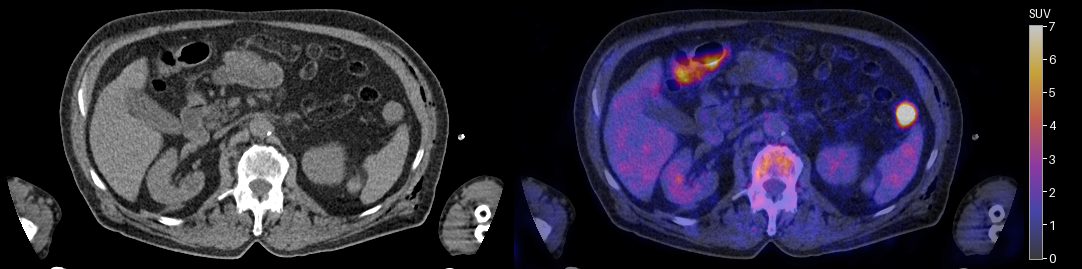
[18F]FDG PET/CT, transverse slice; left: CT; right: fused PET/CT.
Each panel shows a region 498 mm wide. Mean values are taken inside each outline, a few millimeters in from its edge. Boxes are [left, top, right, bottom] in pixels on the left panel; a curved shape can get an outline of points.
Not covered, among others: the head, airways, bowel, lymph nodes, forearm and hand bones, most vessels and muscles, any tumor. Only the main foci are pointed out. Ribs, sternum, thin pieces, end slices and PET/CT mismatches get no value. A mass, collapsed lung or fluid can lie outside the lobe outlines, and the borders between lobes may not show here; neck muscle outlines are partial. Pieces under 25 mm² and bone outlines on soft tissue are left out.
Abdominal level.
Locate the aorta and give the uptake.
At [249, 116, 271, 137]; SUVmean 1.4.
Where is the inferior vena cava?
At [214, 127, 228, 137].
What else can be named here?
Gallbladder: [127, 90, 173, 129]; SUVmean 1.0
Right kidney: [147, 150, 203, 204]; SUVmean 2.1
Liver: [89, 56, 163, 201]; SUVmean 1.9
Vertebrae (parts of two levels): [220, 145, 288, 212] and outline 248,196 260,204 269,198 274,201 273,211 269,207 263,212 260,218 260,234 257,235 254,234 254,212 250,207 244,209; SUVmean 3.4
Left psoas: [288, 161, 294, 186]
Pancreas: [204, 99, 230, 127]; SUVmean 1.1
Spleen: [360, 125, 408, 203] and [354, 175, 360, 186]; SUVmean 2.1
Left deep back muscles: [266, 204, 339, 246]; SUVmean 1.1
Left kidney: [303, 145, 342, 183]; SUVmean 1.9
Left adrenal gland: [283, 113, 300, 126]
Right psoas: [220, 158, 231, 184]
Right deep back muscles: [184, 204, 250, 244]; SUVmean 1.0
Portal and splenic vein: [231, 99, 239, 104]
Right ribs: [78, 90, 85, 115] and [92, 171, 105, 189] and [160, 218, 182, 224]
Left ribs: [412, 150, 422, 169] and [360, 207, 379, 217]
Right humerus: [21, 218, 36, 238]
Further areas of uptake in the abdomen or pelvis: [162, 59, 187, 82], [382, 102, 402, 126] and [186, 52, 210, 69]; highest among them: peak above SUV 7, the top of the scale.